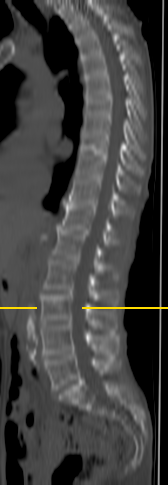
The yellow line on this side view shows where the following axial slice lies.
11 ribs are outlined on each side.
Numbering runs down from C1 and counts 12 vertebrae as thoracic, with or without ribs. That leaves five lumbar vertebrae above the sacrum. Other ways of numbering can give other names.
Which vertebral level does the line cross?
The line runs through the body of L3.
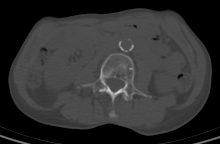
Axial CT, bone window.
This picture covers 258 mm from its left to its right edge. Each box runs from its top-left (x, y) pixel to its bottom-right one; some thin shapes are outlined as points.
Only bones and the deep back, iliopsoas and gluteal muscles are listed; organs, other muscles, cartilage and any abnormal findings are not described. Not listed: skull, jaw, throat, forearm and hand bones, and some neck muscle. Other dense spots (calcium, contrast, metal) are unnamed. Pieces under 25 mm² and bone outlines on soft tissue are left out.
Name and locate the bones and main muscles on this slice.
| Structure | Location |
|---|---|
| L3 vertebra | outline (115, 53) (130, 58) (133, 64) (133, 86) (149, 97) (134, 93) (131, 99) (127, 99) (120, 92) (112, 102) (106, 91) (94, 92) (90, 86) (79, 87) (97, 80) (104, 61) |
| left deep back muscles | (117, 98) to (161, 125) |
| right deep back muscles | (63, 92) to (108, 123) |
| left psoas | (137, 60) to (149, 89) |
| right psoas | (75, 58) to (97, 82) |